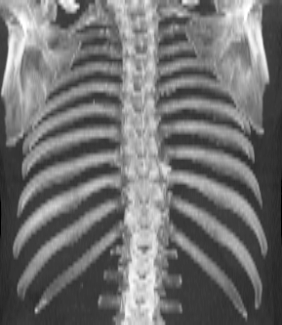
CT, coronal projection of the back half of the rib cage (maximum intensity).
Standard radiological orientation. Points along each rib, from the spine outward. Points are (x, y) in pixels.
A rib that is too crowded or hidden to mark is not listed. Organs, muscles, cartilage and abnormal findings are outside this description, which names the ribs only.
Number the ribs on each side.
Right 1st rib: (104, 12) (83, 14)
Left 1st rib: (180, 5)
Right 2nd rib: (107, 22) (68, 30)
Right 3rd rib: (110, 37) (89, 35)
Left 3rd rib: (167, 32) (186, 27)
Right 4th rib: (111, 51) (89, 50)
Left 4th rib: (169, 49) (190, 48)
Right 5th rib: (110, 68) (90, 68) (68, 76)
Left 5th rib: (169, 68) (190, 64)
Right 6th rib: (109, 87) (88, 89) (67, 97)
Left 6th rib: (168, 86) (189, 80) (210, 85)
Right 7th rib: (109, 110) (88, 110) (67, 117)
Left 7th rib: (167, 105) (188, 101) (209, 107)
Right 8th rib: (110, 130) (89, 133) (69, 140)
Left 8th rib: (168, 126) (189, 126) (210, 132)
Right 9th rib: (112, 157) (92, 160) (71, 167)
Left 9th rib: (170, 151) (191, 153) (213, 160)
Right 10th rib: (114, 178) (94, 185) (74, 197)
Left 10th rib: (172, 174) (194, 181) (215, 192)
Right 11th rib: (116, 203) (95, 215) (74, 232)
Left 11th rib: (174, 201) (195, 212) (216, 229)
Right 12th rib: (115, 232) (94, 252) (72, 272)
Left 12th rib: (174, 233) (194, 251) (214, 270)